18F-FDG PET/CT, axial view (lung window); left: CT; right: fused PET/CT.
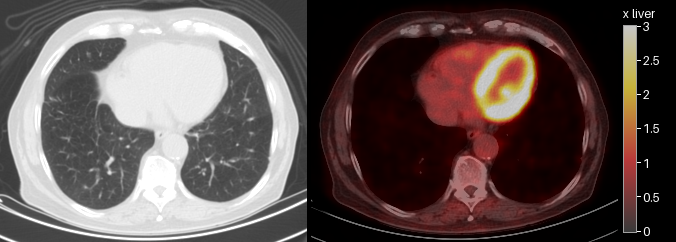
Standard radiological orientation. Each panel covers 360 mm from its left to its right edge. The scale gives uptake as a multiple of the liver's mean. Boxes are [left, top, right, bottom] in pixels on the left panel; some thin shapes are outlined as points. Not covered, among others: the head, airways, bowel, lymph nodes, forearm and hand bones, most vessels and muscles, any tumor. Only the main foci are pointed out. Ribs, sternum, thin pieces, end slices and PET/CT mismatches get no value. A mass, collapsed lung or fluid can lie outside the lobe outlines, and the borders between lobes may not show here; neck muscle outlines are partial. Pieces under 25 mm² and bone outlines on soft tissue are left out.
Thoracic level.
Anatomy and uptake:
Left lower lobe: [180, 70, 272, 201]; mean uptake 0.2 times the liver's
Right lower lobe: [41, 72, 154, 209]; mean uptake 0.2 times the liver's
Right middle lobe: [45, 38, 124, 91]; mean uptake 0.1 times the liver's
Left upper lobe: [219, 40, 256, 86]; mean uptake 0.2 times the liver's
Myocardium: outline 200,49 212,50 220,56 224,67 223,85 218,100 206,114 196,120 183,121 176,114 184,115 198,110 212,95 219,75 216,59 209,54 194,58 169,91 167,105 158,92 166,75 175,65; above 3 times the liver's mean, the top of the scale
Right atrium: [106, 71, 156, 123]; mean uptake 0.8 times the liver's
Left ventricle: [167, 55, 218, 114]; mean uptake 1.8 times the liver's
Right ventricle: [124, 43, 198, 94]; mean uptake 0.9 times the liver's
Aorta: [163, 134, 187, 159]; mean uptake 0.7 times the liver's
Inferior vena cava: [115, 107, 145, 125]
Left deep back muscles: [164, 201, 206, 219]; mean uptake 0.4 times the liver's
Right deep back muscles: [114, 203, 155, 222]; mean uptake 0.5 times the liver's
Vertebrae (parts of two levels): [142, 156, 174, 196] and [146, 194, 174, 210]
Right ribs: [41, 50, 59, 76] and [35, 106, 39, 131] and [40, 154, 51, 180] and [132, 183, 142, 200] and [72, 204, 103, 216]
Left ribs: [230, 38, 252, 56] and [267, 84, 275, 105] and [271, 131, 277, 152] and [239, 175, 268, 203] and [177, 181, 192, 197]